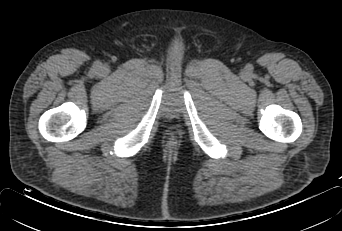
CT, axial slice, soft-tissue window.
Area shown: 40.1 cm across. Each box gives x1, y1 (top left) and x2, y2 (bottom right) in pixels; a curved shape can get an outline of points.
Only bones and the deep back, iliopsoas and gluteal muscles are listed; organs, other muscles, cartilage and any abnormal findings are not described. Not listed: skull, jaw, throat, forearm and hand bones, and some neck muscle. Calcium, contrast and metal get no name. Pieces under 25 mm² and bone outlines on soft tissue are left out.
Pelvic level.
Left inferior pubic (ischiopubic) ramus and ischium at outline 184,92 189,94 196,114 207,130 224,145 226,151 223,156 212,158 195,140. Right inferior pubic (ischiopubic) ramus and ischium: outline 158,90 161,91 160,102 146,141 133,155 116,155 115,142 137,127. Left femur: x1=260 y1=104 x2=301 y2=142. Right femur: x1=38 y1=102 x2=84 y2=142. The left gluteus maximus is at x1=196 y1=154 x2=284 y2=203. Right gluteus maximus: x1=45 y1=149 x2=135 y2=204. Left iliopsoas: x1=260 y1=89 x2=273 y2=105. The right iliopsoas is at x1=69 y1=83 x2=85 y2=103.